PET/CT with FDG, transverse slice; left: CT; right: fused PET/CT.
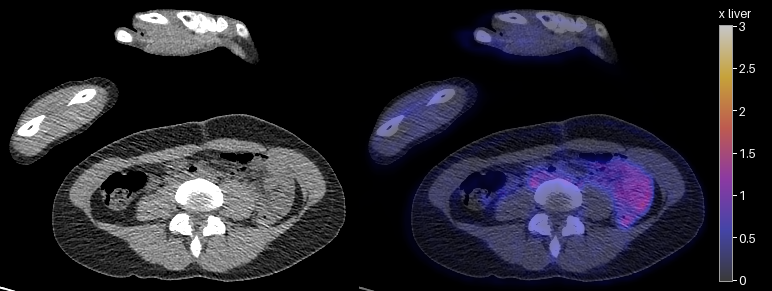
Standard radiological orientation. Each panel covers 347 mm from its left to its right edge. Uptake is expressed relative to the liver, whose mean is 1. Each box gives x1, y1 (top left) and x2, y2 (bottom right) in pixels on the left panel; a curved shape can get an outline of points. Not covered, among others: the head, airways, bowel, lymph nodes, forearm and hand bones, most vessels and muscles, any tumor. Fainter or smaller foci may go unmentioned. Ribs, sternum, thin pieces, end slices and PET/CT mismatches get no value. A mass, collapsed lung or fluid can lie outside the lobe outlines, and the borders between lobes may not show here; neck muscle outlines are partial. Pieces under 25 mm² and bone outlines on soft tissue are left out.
Abdominal level.
| Structure | Location | Uptake |
|---|---|---|
| right common iliac artery | x1=199 y1=170 x2=206 y2=173 | - |
| left deep back muscles | x1=204 y1=230 x2=261 y2=269 | mean uptake 0.2 times the liver's |
| right deep back muscles | x1=131 y1=227 x2=189 y2=267 | mean uptake 0.2 times the liver's |
| left psoas | x1=224 y1=181 x2=252 y2=218 | mean uptake 0.2 times the liver's |
| right psoas | x1=137 y1=184 x2=175 y2=218 | mean uptake 0.2 times the liver's |
| vertebrae (parts of two levels) | x1=176 y1=179 x2=223 y2=206 and x1=170 y1=214 x2=187 y2=229 and x1=208 y1=216 x2=224 y2=232 and x1=176 y1=222 x2=192 y2=235 and x1=204 y1=224 x2=219 y2=235 and x1=191 y1=236 x2=199 y2=255 | - |